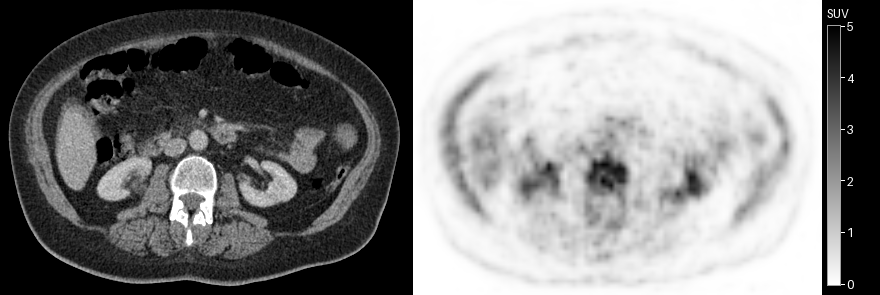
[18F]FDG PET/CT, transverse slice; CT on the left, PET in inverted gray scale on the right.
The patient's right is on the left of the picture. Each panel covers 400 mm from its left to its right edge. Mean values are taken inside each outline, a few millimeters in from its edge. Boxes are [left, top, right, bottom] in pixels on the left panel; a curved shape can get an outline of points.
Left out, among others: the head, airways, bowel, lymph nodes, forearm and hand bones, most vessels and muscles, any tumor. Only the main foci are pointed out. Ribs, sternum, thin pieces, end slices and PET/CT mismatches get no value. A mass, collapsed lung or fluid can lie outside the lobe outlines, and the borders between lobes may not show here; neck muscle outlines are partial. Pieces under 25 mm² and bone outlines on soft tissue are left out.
Abdomen.
Structures:
- Left kidney: [240, 161, 296, 206]; mean SUV 2.9
- Right kidney: [97, 156, 151, 200]; mean SUV 2.6
- Liver: [55, 104, 96, 189]; mean SUV 1.7
- Aorta: [189, 130, 207, 149]; mean SUV 1.9
- IVC: [165, 138, 185, 155]; mean SUV 1.7
- Left paraspinal muscles: [198, 218, 262, 255]; mean SUV 0.8
- Right paraspinal muscles: [114, 216, 182, 254]; mean SUV 0.9
- Left psoas muscle: [222, 173, 239, 206]; mean SUV 1.2
- Right psoas muscle: [145, 166, 167, 205]; mean SUV 0.9
- Vertebrae (parts of two levels): [169, 157, 215, 223] and [176, 211, 186, 223] and [195, 212, 205, 223] and [187, 232, 192, 243]; mean SUV 3.7
On PET there is increased uptake at [276, 174, 282, 184], in or next to the left kidney (SUV up to 4.6 here). On PET there is increased uptake at [134, 164, 137, 170], in or next to the right kidney (SUV up to 4.5 here).